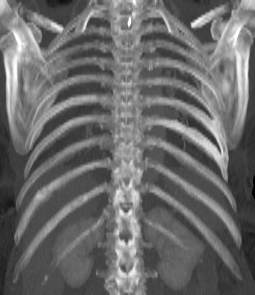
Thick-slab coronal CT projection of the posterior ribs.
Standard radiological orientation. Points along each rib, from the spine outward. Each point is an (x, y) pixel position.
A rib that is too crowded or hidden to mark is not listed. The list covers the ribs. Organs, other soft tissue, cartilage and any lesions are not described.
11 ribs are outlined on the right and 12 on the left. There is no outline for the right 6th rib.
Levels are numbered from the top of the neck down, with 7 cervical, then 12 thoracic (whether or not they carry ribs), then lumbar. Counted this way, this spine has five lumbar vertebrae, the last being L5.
Right 1st rib: (95, 6)
Right 2nd rib: (97, 15) (56, 38)
Right 3rd rib: (97, 30) (57, 47)
Right 4th rib: (98, 45) (77, 49)
Right 5th rib: (98, 72) (77, 76)
Right 7th rib: (97, 99) (76, 101) (55, 110)
Right 8th rib: (97, 117) (76, 122) (55, 134)
Right 9th rib: (97, 140) (76, 147) (56, 160)
Right 10th rib: (97, 163) (76, 172) (55, 184)
Right 11th rib: (96, 190) (75, 203) (53, 221)
Right 12th rib: (95, 225) (74, 243) (54, 262)
Left 1st rib: (154, 5)
Left 2nd rib: (154, 14) (198, 41)
Left 3rd rib: (155, 27)
Left 4th rib: (156, 44) (177, 49)
Left 5th rib: (156, 61) (177, 65)
Left 6th rib: (156, 80) (177, 84) (197, 95)
Left 7th rib: (155, 99) (176, 104) (197, 114)
Left 8th rib: (155, 120) (176, 126) (197, 138)
Left 9th rib: (155, 141) (176, 153) (197, 167)
Left 10th rib: (156, 165) (176, 179) (196, 193)
Left 11th rib: (155, 189) (175, 203) (195, 220)
Left 12th rib: (153, 223) (174, 237) (195, 254)